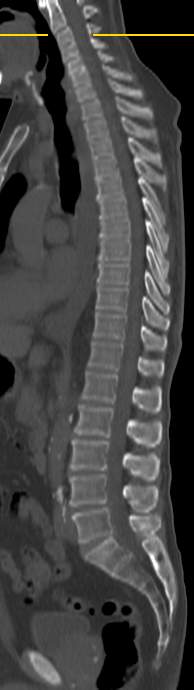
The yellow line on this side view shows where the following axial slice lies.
Level: C3.
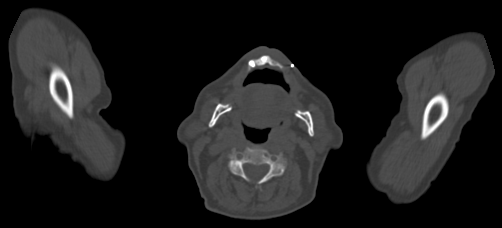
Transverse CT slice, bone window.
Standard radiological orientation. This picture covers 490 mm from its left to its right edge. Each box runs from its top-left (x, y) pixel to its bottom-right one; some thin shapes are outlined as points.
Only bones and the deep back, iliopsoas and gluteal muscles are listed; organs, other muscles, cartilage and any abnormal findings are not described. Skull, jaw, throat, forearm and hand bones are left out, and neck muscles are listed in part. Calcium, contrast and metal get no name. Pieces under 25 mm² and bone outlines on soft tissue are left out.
[{"structure": "C3", "location": "(229, 148) to (285, 189)"}, {"structure": "left humerus", "location": "(420, 92) to (448, 140)"}, {"structure": "right humerus", "location": "(49, 64) to (73, 119)"}]